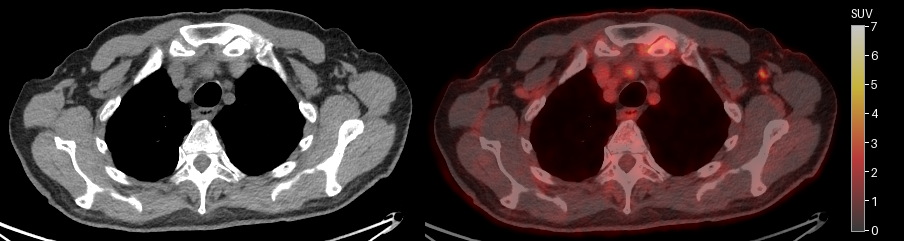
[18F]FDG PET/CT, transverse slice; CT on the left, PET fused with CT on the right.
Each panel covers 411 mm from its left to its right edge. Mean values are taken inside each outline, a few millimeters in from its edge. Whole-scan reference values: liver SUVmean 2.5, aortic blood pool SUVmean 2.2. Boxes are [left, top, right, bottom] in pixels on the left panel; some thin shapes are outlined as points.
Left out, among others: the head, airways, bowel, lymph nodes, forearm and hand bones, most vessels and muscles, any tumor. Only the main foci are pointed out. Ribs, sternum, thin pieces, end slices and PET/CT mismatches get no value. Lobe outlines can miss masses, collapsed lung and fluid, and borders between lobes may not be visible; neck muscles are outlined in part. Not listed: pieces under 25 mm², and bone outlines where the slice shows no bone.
The slice passes through the chest.
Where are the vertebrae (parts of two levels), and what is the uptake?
At [183, 121, 219, 152] and outline 188,155 194,155 192,165 199,173 208,168 210,155 213,155 236,179 233,182 220,177 210,180 204,192 204,212 199,212 201,192 191,179 178,183 170,180 186,164; mean SUV 1.5.
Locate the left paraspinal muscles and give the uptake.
At [209, 179, 237, 202]; mean SUV 0.9.
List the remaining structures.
Right scapula: outline 56,137 74,142 77,165 93,183 112,188 123,196 134,197 140,207 116,198 108,191 95,193 88,207 78,204 76,199 85,192 85,182 70,155 57,147; mean SUV 0.7
Right clavicle: [168, 40, 193, 56]; mean SUV 1.2
Right paraspinal muscles: [167, 181, 198, 204]; mean SUV 1.2
Left clavicle: [223, 38, 247, 55]; mean SUV 2.4
Upper lobe of the right lung: [105, 70, 190, 180]; mean SUV 0.4, well below the liver
Left scapula: outline 351,118 360,120 363,129 344,149 336,173 340,186 338,192 328,194 325,173 315,170 302,174 273,196 278,185 328,157 336,146 341,124; mean SUV 0.8
Sternum: [180, 23, 241, 45]
Lower lobe of the left lung: [250, 172, 260, 174]
Left ribs: [256, 43, 284, 81] and [299, 103, 315, 122] and [300, 136, 311, 150] and [219, 150, 238, 174] and [272, 163, 293, 177]
Right lobe of the thyroid: [205, 70, 211, 75]
Right ribs: [135, 52, 159, 84] and [100, 99, 119, 120] and [97, 139, 106, 153] and [178, 149, 184, 166] and [107, 168, 129, 183]
Upper lobe of the left lung: [213, 67, 304, 172]; mean SUV 0.4, well below the liver